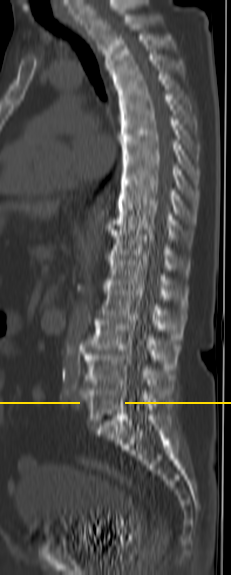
The yellow line on this side view shows where the following axial slice lies.
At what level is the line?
Level: L5.
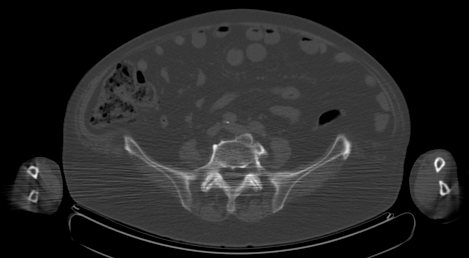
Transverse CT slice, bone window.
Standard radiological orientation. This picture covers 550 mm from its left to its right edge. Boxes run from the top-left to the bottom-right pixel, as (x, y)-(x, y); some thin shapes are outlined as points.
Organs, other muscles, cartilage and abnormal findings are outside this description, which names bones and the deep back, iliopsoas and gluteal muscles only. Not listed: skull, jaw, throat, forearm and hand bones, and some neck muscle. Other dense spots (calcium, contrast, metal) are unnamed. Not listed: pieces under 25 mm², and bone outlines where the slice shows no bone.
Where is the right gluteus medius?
Outline (135, 160) (163, 175) (171, 183) (174, 195) (168, 194) (140, 173) (133, 166).
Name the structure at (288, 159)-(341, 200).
Left gluteus medius.
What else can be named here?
Left ilium: outline (342, 134) (351, 144) (348, 156) (340, 156) (302, 177) (291, 187) (282, 207) (273, 212) (272, 201) (282, 173) (297, 172) (318, 162)
Right deep back muscles: (194, 192)-(225, 220)
Right psoas: (180, 141)-(198, 162)
Right ilium: outline (125, 136) (130, 137) (153, 162) (186, 173) (191, 199) (189, 209) (183, 206) (174, 185) (166, 176) (125, 149)
Left deep back muscles: (238, 195)-(269, 220)
Left psoas: (270, 138)-(289, 164)
Sacrum: (267, 172)-(281, 184) and (188, 173)-(195, 179)
L5 vertebra: outline (244, 134) (249, 134) (264, 149) (265, 153) (259, 156) (258, 161) (266, 174) (260, 174) (254, 166) (220, 167) (217, 170) (229, 186) (238, 186) (248, 176) (256, 187) (243, 189) (235, 197) (234, 210) (231, 212) (227, 209) (229, 198) (222, 188) (207, 189) (214, 175) (197, 173) (196, 170) (209, 162) (213, 145)